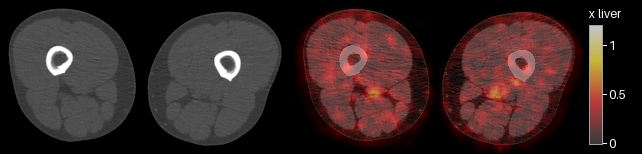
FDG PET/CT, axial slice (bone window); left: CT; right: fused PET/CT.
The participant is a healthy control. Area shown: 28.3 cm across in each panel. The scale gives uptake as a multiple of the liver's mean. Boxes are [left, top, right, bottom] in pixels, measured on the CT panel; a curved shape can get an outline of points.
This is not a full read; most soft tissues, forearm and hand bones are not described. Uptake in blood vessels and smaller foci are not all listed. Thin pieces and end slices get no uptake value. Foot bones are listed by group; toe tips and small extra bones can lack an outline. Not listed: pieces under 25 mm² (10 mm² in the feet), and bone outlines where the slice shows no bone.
Thighs.
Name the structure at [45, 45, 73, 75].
Right femur, mean uptake 0.2 times the liver's.
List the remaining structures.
Left femur: [213, 49, 241, 81]; mean uptake 0.2 times the liver's